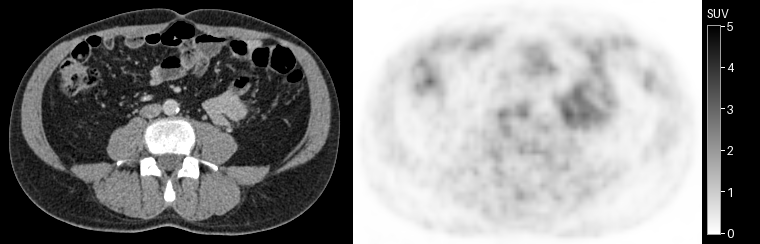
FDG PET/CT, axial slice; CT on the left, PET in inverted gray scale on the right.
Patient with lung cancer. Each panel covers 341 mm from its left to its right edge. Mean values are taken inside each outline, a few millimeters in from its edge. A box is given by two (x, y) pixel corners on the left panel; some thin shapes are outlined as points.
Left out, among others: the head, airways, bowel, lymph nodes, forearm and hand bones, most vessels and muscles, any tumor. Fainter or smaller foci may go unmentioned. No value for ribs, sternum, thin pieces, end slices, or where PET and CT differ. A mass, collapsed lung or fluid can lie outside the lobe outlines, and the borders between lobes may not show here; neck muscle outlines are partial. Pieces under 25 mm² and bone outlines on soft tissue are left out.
Abdominal level.
Aorta at (162, 99)-(178, 115). IVC at (140, 104)-(161, 117). Left paraspinal muscles (179, 173)-(238, 218): mean SUV 0.8. Right paraspinal muscles (97, 172)-(162, 215): mean SUV 0.8. The left psoas muscle is at (196, 122)-(233, 161), mean SUV 1.0. The right psoas muscle is at (109, 118)-(144, 158), mean SUV 0.8. Vertebrae (parts of two levels): (145, 119)-(216, 177) and (140, 156)-(155, 174) and (148, 165)-(159, 175) and (179, 165)-(192, 175) and (165, 182)-(175, 200).